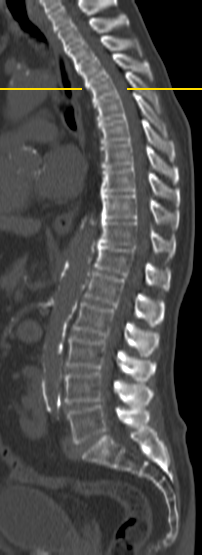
The yellow line on this side view shows where the following axial slice lies.
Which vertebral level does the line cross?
Level: T5.
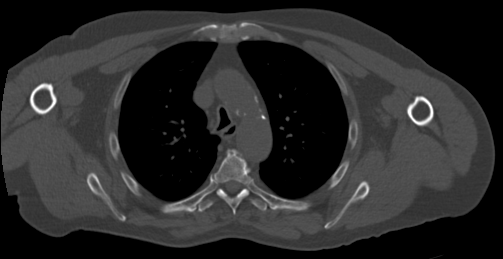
Axial CT, bone window.
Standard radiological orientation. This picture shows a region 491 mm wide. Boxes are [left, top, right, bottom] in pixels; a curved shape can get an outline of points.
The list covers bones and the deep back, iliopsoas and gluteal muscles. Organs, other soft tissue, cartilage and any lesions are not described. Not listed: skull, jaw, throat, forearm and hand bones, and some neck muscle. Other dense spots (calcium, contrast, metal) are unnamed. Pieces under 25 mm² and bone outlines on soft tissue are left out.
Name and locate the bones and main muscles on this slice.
Labeled structures:
- T5 vertebra: [215, 149, 248, 184] and [217, 192, 245, 213]
- Part of T6: [252, 198, 265, 210] and [198, 200, 211, 210] and [237, 189, 248, 196] and [217, 189, 225, 194]
- Left 3rd rib: [328, 63, 347, 94]
- Left 4th rib: [349, 120, 356, 148]
- Left 5th rib: [329, 161, 348, 188]
- Left 6th rib: outline 251,179 258,188 271,195 310,205 300,210 272,208 251,190
- Right 3rd rib: [114, 72, 130, 108]
- Right 4th rib: [109, 132, 119, 159]
- Right 5th rib: [121, 172, 140, 194]
- Right 6th rib: outline 212,176 215,181 214,190 207,194 194,210 163,210 164,206 185,200 204,189
- Sternum: [212, 24, 247, 41]
- Left humerus: [407, 95, 433, 126]
- Right humerus: [30, 82, 56, 114]
- Left scapula: outline 363,180 369,185 365,197 352,203 341,217 327,228 326,224 339,214
- Right scapula: outline 90,172 96,175 112,205 124,216 124,219 119,219 90,189 87,183
- Left deep back muscles: [238, 203, 270, 222]
- Right deep back muscles: [198, 201, 230, 224]